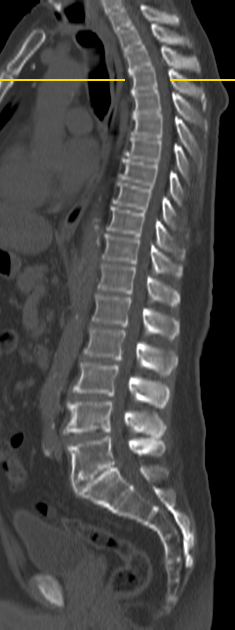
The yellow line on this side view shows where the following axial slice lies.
Level: T4.
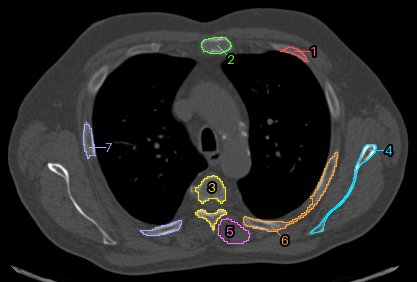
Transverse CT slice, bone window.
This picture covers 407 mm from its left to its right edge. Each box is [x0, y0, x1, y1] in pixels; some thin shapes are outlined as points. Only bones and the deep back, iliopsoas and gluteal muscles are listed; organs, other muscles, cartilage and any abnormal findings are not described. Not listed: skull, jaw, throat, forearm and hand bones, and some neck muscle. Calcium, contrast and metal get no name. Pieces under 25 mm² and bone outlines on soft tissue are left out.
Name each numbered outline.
1: left 3rd rib
2: sternum
3: T4 vertebra
4: left scapula
5: left deep back muscles
6: left 5th rib
7: right 5th rib
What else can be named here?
Left 4th rib: [326, 84, 339, 118]
Right 3rd rib: [127, 45, 144, 55]
Right 4th rib: [89, 67, 106, 94]
Right scapula: outline 50,162 58,163 67,170 71,196 114,243 105,243 97,226 77,210 68,194 65,180 48,168
Right deep back muscles: [178, 219, 208, 244]